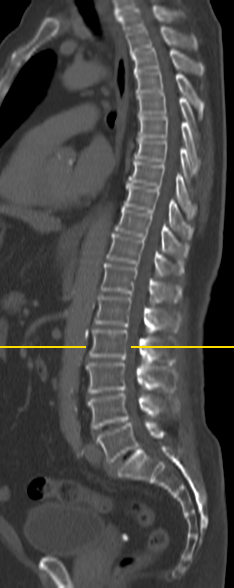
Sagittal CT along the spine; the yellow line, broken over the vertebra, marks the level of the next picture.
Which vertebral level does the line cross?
Level: L2.
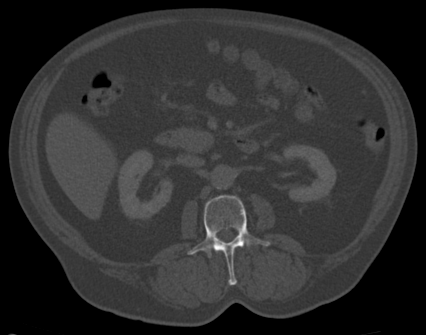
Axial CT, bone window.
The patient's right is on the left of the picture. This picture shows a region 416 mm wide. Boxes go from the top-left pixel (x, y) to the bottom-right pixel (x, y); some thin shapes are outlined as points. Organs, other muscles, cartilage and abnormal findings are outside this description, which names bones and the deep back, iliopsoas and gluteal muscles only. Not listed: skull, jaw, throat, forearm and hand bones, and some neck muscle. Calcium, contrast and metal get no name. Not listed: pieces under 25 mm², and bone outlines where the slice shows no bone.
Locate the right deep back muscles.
At (159, 256) to (225, 302).
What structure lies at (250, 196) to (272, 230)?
Left psoas.
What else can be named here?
Right psoas: (183, 202) to (197, 236)
L2 vertebra: outline (224, 194) (238, 197) (242, 202) (249, 235) (269, 243) (244, 242) (235, 246) (232, 252) (234, 284) (229, 282) (229, 266) (222, 250) (216, 250) (212, 245) (209, 256) (205, 250) (187, 253) (206, 239) (204, 206) (213, 197)
Left deep back muscles: (236, 245) to (303, 296)